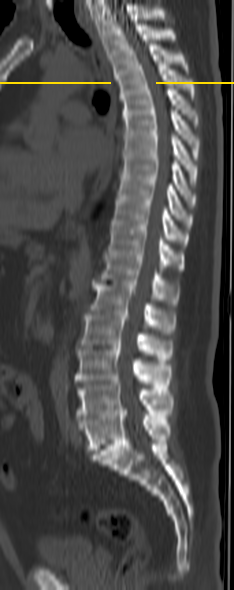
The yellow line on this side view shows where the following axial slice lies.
The line crosses the T4 vertebral body.
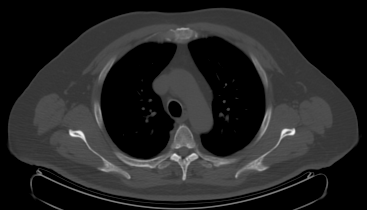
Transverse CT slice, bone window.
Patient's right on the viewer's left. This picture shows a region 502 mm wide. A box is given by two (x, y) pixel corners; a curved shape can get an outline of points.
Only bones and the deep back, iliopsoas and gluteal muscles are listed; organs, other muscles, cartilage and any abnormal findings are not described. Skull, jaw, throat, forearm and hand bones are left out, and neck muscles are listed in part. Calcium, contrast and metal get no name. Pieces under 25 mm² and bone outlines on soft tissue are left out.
| Structure | Location |
|---|---|
| T4 vertebra | (172, 125)-(194, 148) and outline (196, 155) (197, 158) (187, 165) (185, 178) (183, 179) (182, 168) (175, 160) (170, 158) (175, 157) (185, 159) |
| part of T5 | (158, 161)-(168, 168) and (201, 161)-(210, 167) and (187, 153)-(195, 157) and (172, 153)-(179, 157) |
| left 3rd rib | (251, 56)-(267, 86) |
| left 4th rib | (257, 110)-(270, 140) |
| left 5th rib | outline (196, 148) (199, 152) (207, 156) (235, 160) (229, 163) (214, 165) (200, 156) (196, 151) |
| right 3rd rib | (98, 58)-(114, 82) |
| right 4th rib | (95, 103)-(102, 128) |
| right 5th rib | outline (170, 150) (168, 156) (154, 167) (130, 165) (116, 154) (119, 153) (136, 160) (150, 160) (166, 154) |
| sternum | (172, 27)-(194, 42) |
| left scapula | outline (283, 128) (294, 128) (294, 134) (283, 137) (265, 156) (264, 162) (268, 167) (263, 170) (245, 169) (236, 176) (236, 172) (241, 167) (276, 144) |
| right scapula | outline (70, 129) (81, 130) (92, 149) (125, 170) (129, 177) (118, 171) (99, 169) (102, 164) (101, 159) (83, 140) (71, 136) |
| left deep back muscles | (189, 162)-(211, 178) |
| right deep back muscles | (158, 163)-(180, 178) |